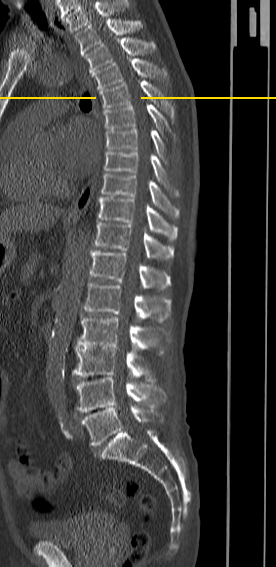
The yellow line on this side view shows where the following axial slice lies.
The slice is at T5.
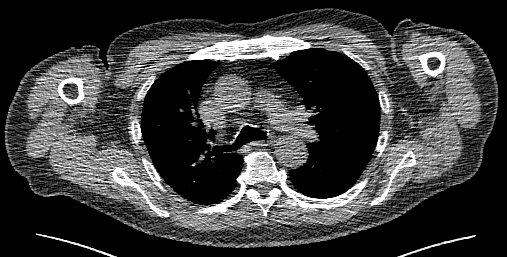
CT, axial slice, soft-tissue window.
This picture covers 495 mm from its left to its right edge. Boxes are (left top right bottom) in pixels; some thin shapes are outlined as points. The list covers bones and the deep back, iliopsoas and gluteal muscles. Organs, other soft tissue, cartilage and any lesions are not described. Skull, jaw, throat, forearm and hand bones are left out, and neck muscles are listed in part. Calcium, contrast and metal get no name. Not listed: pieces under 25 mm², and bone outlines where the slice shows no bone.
The T5 vertebra is at (246 152 279 184) and (248 194 278 213). The part of T6 is at (248 189 258 196) and (269 188 278 194) and (286 200 294 205). Left 3rd rib: (351 55 364 66). Left 4th rib at (379 92 388 111). The left 5th rib is at (377 132 386 154). The left 6th rib is at outline 283,171 289,189 314,199 333,198 361,182 365,181 365,184 352,199 341,205 302,207 281,188 279,182. The right 2nd rib is at (190 51 203 59). Right 3rd rib at (139 77 153 97). Right 4th rib at (132 121 140 143). The right 5th rib is at (143 160 162 189). Right 6th rib: outline 241,175 246,189 236,202 232,203 225,211 202,210 222,204 234,197 241,187 238,180. Sternum: (226 36 277 60). Left humerus: (419 52 444 75). Right humerus at (58 78 83 103). Left scapula: outline 408,151 414,155 414,164 399,169 385,197 372,204 371,202 384,192 392,172. Right scapula: outline 115,168 120,168 136,183 153,206 168,214 161,215 155,212 134,187 120,185 112,176. Left deep back muscles at (271 203 304 224). Right deep back muscles: (228 202 261 224).